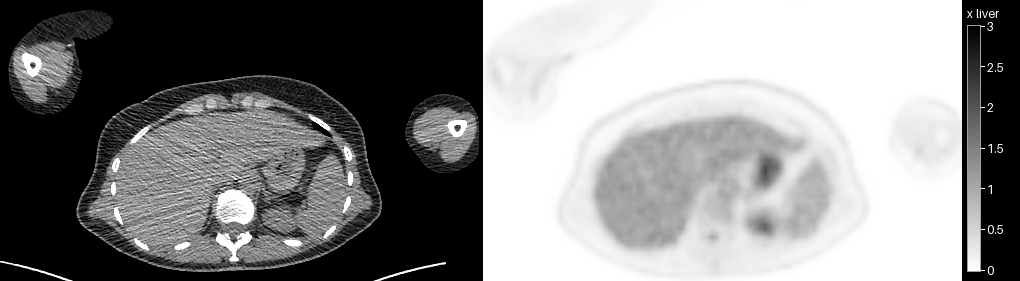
PET/CT with FDG, transverse slice; CT on the left, PET in inverted gray scale on the right.
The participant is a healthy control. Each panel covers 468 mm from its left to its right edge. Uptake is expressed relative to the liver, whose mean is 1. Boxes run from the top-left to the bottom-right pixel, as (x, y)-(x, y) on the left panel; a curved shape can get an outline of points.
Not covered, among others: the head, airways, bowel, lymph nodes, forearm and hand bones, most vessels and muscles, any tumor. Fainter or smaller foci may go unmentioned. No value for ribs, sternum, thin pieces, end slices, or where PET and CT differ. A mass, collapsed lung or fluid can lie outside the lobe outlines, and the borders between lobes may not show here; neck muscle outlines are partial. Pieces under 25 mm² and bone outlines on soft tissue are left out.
The slice passes through the abdomen.
Outlined structures:
- Left adrenal gland: (265, 191)-(270, 200)
- Left kidney: (265, 210)-(293, 231)
- Liver: (117, 111)-(316, 245); here 1.0 times the whole liver's mean
- Left upper lobe: (314, 123)-(324, 131)
- Spleen: (294, 157)-(344, 234); mean uptake 0.8 times the liver's
- Stomach: (262, 148)-(304, 193); mean uptake 1.4 times the liver's; within 1 cm of its outline or inside it: peak uptake 2.1 times the liver's mean
- Aorta: (239, 175)-(258, 193); mean uptake 0.9 times the liver's
- Inferior vena cava: (212, 175)-(225, 185)
- Left deep back muscles: (241, 239)-(287, 260); mean uptake 0.3 times the liver's
- Right deep back muscles: (182, 239)-(227, 260); mean uptake 0.3 times the liver's
- Left humerus: (448, 120)-(466, 137); mean uptake 0.2 times the liver's
- Right humerus: (22, 53)-(41, 76); mean uptake 0.3 times the liver's
- Vertebrae (parts of two levels): (219, 190)-(252, 221) and (241, 233)-(250, 237) and (218, 238)-(250, 260)
- Right ribs: (131, 127)-(147, 141) and (113, 159)-(118, 171) and (111, 182)-(115, 194) and (114, 209)-(121, 223) and (134, 239)-(147, 249) and (176, 242)-(189, 248)
- Left ribs: (310, 116)-(329, 129) and (344, 147)-(351, 160) and (348, 173)-(352, 184) and (342, 198)-(349, 212) and (324, 226)-(334, 237) and (284, 239)-(300, 245)